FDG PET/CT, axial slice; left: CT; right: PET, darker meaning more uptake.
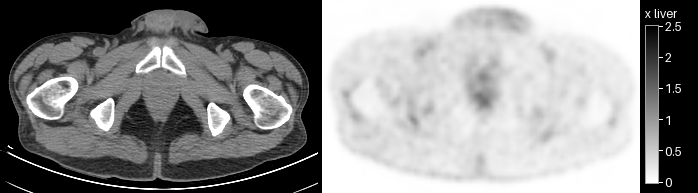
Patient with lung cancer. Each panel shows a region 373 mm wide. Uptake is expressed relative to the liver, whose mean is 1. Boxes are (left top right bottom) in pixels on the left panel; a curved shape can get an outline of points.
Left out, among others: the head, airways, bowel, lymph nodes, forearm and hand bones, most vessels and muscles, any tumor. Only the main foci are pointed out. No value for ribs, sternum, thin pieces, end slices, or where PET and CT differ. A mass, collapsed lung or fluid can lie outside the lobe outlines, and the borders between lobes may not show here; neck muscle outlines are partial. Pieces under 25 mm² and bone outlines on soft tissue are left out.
Pelvis.
| Structure | Location | Uptake |
|---|---|---|
| left gluteus maximus | (172 133 281 162) | mean uptake 0.2 times the liver's |
| right gluteus maximus | (35 124 142 161) | mean uptake 0.3 times the liver's |
| left iliopsoas | (239 67 254 82) | - |
| right iliopsoas | (69 60 85 76) | - |
| left ischium | (207 103 229 135) | mean uptake 0.5 times the liver's |
| left pubic bone | (162 45 185 76) | mean uptake 0.6 times the liver's |
| right ischium | (91 98 113 130) | mean uptake 0.6 times the liver's |
| right pubic bone | (136 46 160 73) | mean uptake 0.6 times the liver's |
| left femur | (243 84 291 128) | mean uptake 0.2 times the liver's |
| right femur | (27 76 78 119) | mean uptake 0.2 times the liver's |